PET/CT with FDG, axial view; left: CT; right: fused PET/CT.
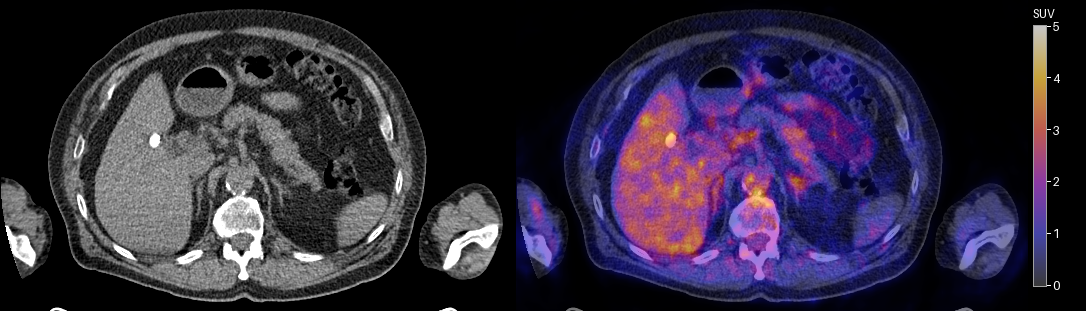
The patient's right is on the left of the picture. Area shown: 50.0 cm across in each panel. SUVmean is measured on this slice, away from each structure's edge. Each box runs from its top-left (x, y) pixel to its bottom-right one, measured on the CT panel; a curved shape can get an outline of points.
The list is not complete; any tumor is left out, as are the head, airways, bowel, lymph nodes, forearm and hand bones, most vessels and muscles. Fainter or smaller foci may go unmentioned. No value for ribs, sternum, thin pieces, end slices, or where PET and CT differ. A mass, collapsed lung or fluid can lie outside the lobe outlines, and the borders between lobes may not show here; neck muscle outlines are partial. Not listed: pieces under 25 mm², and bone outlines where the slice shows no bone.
Abdominal level.
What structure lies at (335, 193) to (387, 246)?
Spleen.
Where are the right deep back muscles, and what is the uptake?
At (164, 256) to (236, 286); SUVmean about 1.2.
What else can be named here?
Aorta: (226, 165) to (253, 194); SUVmean about 2.5
Right humerus: (6, 227) to (34, 264); SUVmean about 1.1
Pancreas: outline (237, 104) (248, 105) (258, 113) (277, 119) (280, 128) (290, 132) (290, 140) (297, 145) (300, 160) (319, 178) (319, 188) (304, 181) (293, 169) (278, 163) (278, 156) (272, 154) (271, 145) (256, 123) (224, 128) (224, 115); SUVmean about 1.7
Left ribs: (381, 120) to (393, 140) and (395, 173) to (400, 194) and (368, 225) to (382, 241) and (294, 253) to (320, 260)
Liver: (95, 73) to (208, 252); SUVmean about 2.5
Portal and splenic vein: (167, 136) to (188, 151) and (284, 167) to (303, 180)
Right adrenal gland: (197, 184) to (202, 212)
Vertebrae (parts of two levels): (214, 196) to (263, 257) and (223, 244) to (230, 255) and outline (251, 249) (260, 257) (248, 259) (245, 264) (247, 278) (240, 278) (238, 277) (241, 271) (240, 264) (233, 258) (226, 258) (225, 255) (229, 252) (236, 252) (242, 256); SUVmean about 2.1
Stomach: (175, 53) to (279, 115); SUVmean about 0.8
Right ribs: (74, 136) to (83, 158) and (77, 195) to (86, 218) and (115, 245) to (136, 260) and (178, 250) to (202, 262)
Inferior vena cava: (188, 152) to (214, 177); SUVmean about 2.0
Left adrenal gland: (272, 178) to (290, 201)
Left deep back muscles: (251, 253) to (323, 286); SUVmean about 0.9
Left humerus: outline (490, 224) (496, 225) (497, 234) (489, 246) (483, 248) (470, 242) (463, 247) (454, 264) (444, 267) (450, 246) (456, 239) (470, 230); SUVmean about 0.8